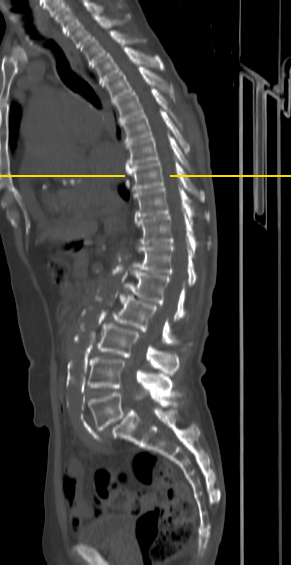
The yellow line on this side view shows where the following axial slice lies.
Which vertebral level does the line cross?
The slice is at T9.
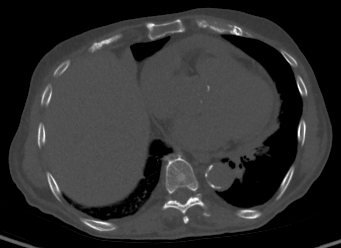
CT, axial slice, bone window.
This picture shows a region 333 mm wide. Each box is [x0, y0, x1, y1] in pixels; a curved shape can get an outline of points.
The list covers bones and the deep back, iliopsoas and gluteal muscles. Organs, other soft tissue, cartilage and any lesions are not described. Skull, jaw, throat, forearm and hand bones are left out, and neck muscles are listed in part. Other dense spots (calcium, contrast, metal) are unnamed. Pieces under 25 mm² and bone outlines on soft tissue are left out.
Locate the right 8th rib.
At [48, 174, 60, 201].
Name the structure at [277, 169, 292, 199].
Left 8th rib.
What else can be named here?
Right 4th rib: [89, 45, 94, 51]
Right 7th rib: [38, 125, 44, 148]
T9 vertebra: [166, 157, 197, 194] and [161, 197, 209, 215]
Left 9th rib: [235, 210, 258, 218]
Left 6th rib: [297, 78, 306, 96]
Sternum: [150, 20, 183, 38]
Part of T8: [183, 215, 187, 222]
Left deep back muscles: [191, 210, 231, 225]
Left 5th rib: [282, 52, 297, 67]
Right deep back muscles: [135, 210, 179, 230]
Right 5th rib: [53, 62, 68, 76]
Left 7th rib: [297, 122, 304, 145]
Right 6th rib: [41, 87, 51, 106]
Left 4th rib: [232, 26, 252, 37]
Right 9th rib: [84, 220, 116, 230]